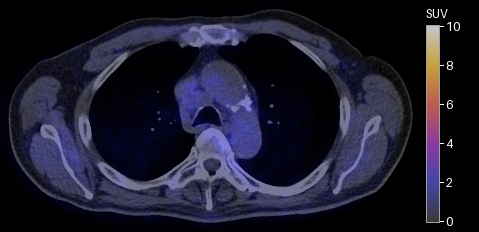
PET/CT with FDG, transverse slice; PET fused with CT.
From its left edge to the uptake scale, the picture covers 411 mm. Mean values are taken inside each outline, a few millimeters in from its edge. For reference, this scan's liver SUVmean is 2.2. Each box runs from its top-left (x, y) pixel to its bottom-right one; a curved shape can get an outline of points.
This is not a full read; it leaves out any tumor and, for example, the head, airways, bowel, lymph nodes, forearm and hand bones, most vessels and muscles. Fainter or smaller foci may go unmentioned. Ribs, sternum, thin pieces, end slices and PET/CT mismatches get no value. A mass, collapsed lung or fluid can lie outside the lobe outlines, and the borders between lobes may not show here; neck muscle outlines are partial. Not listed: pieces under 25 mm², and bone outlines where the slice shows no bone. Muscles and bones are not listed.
Chest.
Anatomy and uptake:
Left lower lobe: (239, 154) to (310, 185); SUVmean 0.4, well below the liver
Right lower lobe: (142, 158) to (183, 179)
Left upper lobe: (219, 35) to (338, 170); SUVmean 0.2, well below the liver
Right upper lobe: (90, 44) to (197, 179); SUVmean 0.3, well below the liver
Aorta: (202, 61) to (261, 157); SUVmean 1.3, below the liver